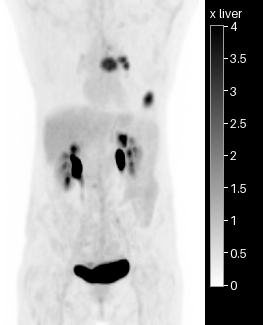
MIP of an FDG PET scan, anterior view, from the shoulders to the upper thighs; darker means more uptake.
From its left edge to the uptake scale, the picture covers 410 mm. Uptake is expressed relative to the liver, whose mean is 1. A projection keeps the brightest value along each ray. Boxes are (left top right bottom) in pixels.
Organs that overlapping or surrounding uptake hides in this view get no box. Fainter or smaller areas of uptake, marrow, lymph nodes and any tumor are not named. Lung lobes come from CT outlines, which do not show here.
Heart, (80 67 137 118), peak uptake 1.0 times the liver's mean. Liver, (43 109 124 165), projected value about 1.1 x the liver's mean. Left kidney (111 129 144 180): peak above 4 times the liver's mean, the top of the scale. Right kidney, (52 137 84 198), peak above 4 times the liver's mean, the top of the scale. The urinary bladder is at (73 259 130 285), peak above 4 times the liver's mean, the top of the scale.
A focus of increased uptake lies in the left lung field, in or next to the left lower lobe, at (142 92 154 108); peak uptake 3.9 times the liver's mean. Increased uptake in the chest, left of the midline covers (98 54 129 73) (peak uptake 3.5 times the liver's mean).